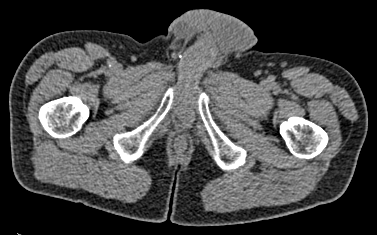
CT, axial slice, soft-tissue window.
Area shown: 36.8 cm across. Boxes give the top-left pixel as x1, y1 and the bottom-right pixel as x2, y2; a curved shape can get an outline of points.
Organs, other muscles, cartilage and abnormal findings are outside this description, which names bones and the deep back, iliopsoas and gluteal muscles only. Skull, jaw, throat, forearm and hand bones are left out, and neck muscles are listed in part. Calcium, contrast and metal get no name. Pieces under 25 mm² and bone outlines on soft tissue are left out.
Pelvis.
Left inferior pubic (ischiopubic) ramus and ischium at outline 200,93 205,93 208,98 209,115 222,134 245,150 243,163 237,168 223,169 213,157 212,144 198,109. Right inferior pubic (ischiopubic) ramus and ischium: outline 169,88 172,88 171,104 146,139 142,154 131,161 123,160 115,149 113,136 131,132 148,121 157,112. Left femur at x1=280 y1=116 x2=327 y2=158. Right femur at x1=38 y1=96 x2=88 y2=138. Left gluteus maximus at x1=204 y1=165 x2=320 y2=211. Right gluteus maximus: x1=33 y1=142 x2=148 y2=198. Left iliopsoas: x1=280 y1=99 x2=299 y2=117. Right iliopsoas: x1=75 y1=82 x2=94 y2=100.